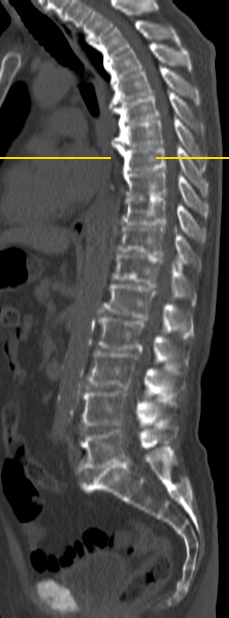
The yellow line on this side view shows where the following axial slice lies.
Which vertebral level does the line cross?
The line runs through the body of T8.
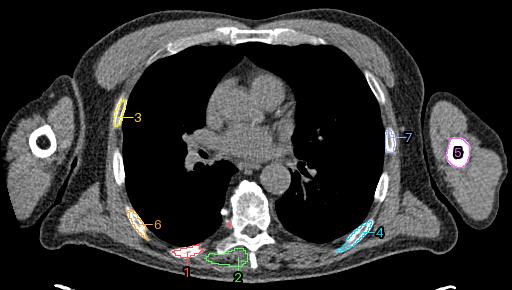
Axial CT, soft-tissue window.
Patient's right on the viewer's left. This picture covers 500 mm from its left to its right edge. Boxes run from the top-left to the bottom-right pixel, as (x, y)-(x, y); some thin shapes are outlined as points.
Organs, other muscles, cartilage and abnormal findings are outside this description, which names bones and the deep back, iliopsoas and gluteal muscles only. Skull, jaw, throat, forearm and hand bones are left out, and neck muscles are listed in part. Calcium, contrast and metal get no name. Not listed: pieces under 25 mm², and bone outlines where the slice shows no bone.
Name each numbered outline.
1: right 8th rib
2: right deep back muscles
3: right 5th rib
4: left 8th rib
5: left humerus
6: right 7th rib
7: left 6th rib
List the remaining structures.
Part of T7: (251, 253)-(256, 267)
T8 vertebra: (217, 181)-(274, 253)
Left 5th rib: (366, 73)-(384, 103)
Left 7th rib: (374, 174)-(387, 201)
Right 6th rib: (114, 153)-(123, 184)
Sternum: (231, 28)-(273, 42)
Right humerus: (29, 125)-(55, 157)
Left deep back muscles: (258, 247)-(303, 264)